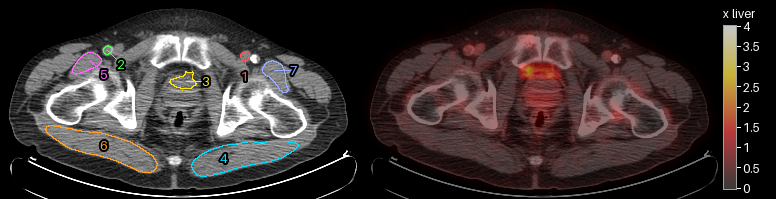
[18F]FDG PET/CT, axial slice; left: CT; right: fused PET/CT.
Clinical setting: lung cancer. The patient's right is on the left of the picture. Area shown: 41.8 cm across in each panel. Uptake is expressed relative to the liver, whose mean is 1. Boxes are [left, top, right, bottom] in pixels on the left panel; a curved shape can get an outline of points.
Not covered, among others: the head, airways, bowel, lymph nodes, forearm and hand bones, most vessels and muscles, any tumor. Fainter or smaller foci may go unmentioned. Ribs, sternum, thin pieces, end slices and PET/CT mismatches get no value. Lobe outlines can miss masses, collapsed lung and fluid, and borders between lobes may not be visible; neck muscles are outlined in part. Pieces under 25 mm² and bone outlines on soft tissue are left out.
The slice passes through the pelvis.
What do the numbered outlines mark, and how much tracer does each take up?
1: left femoral vein
2: right femoral artery
3: urinary bladder, peak uptake 2.0 times the liver's mean
4: left gluteus maximus, mean uptake 0.2 times the liver's
5: right iliopsoas, mean uptake 0.3 times the liver's
6: right gluteus maximus, mean uptake 0.2 times the liver's
7: left iliopsoas, mean uptake 0.2 times the liver's
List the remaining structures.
Left femoral artery: [250, 55, 258, 62]
Right femoral vein: [114, 44, 122, 53]
Left hip bone around the acetabulum: [217, 87, 252, 135]; mean uptake 0.4 times the liver's
Left pubic bone: [182, 37, 209, 68]; mean uptake 0.4 times the liver's
Right hip bone around the acetabulum: [103, 81, 135, 129]; mean uptake 0.4 times the liver's
Right pubic bone: [151, 35, 179, 67]; mean uptake 0.6 times the liver's
Coccyx or lowest sacrum: [169, 157, 180, 164]
Left femur: [237, 78, 306, 137]; mean uptake 0.2 times the liver's
Right femur: [46, 69, 118, 124]; mean uptake 0.2 times the liver's
Increased uptake in or close to the urinary bladder lies at [163, 66, 172, 76]; peak uptake 2.9 times the liver's mean.